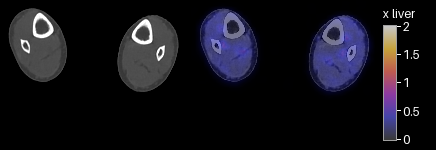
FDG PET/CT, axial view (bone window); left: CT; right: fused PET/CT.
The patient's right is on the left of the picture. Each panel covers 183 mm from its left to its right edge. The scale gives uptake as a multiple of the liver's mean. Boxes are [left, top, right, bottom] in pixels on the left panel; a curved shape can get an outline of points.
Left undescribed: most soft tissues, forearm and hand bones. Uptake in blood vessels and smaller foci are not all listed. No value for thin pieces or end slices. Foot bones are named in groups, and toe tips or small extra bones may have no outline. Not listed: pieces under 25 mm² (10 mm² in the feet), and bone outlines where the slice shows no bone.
The slice passes through the lower legs.
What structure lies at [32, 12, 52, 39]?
Right tibia, mean uptake 0.1 times the liver's.
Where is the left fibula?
At [156, 44, 164, 60].
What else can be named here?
Left tibia: [132, 18, 154, 45]; mean uptake 0.1 times the liver's
Right fibula: [20, 38, 29, 52]